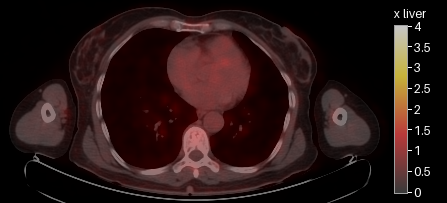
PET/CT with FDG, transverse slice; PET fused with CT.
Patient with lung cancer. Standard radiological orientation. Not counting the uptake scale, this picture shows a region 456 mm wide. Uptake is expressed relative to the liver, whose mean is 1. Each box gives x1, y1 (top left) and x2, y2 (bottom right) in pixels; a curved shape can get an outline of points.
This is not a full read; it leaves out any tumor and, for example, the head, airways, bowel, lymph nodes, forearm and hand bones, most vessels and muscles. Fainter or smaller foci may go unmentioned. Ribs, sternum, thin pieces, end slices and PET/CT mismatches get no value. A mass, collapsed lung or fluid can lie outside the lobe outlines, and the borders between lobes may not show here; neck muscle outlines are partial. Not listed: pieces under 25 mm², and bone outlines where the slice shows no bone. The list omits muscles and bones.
The slice passes through the chest.
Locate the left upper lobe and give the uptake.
Outline 234,32 241,33 263,51 285,82 275,82 246,97 251,85 252,63; mean uptake 0.3 times the liver's.
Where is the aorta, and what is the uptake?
At x1=204 y1=112 x2=223 y2=132; mean uptake 0.7 times the liver's.
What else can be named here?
Left atrium: x1=187 y1=83 x2=225 y2=107; mean uptake 0.7 times the liver's
Myocardium: outline 228,59 240,59 249,71 247,90 234,102 227,101 227,98 241,87 244,79 242,70 211,67
Right lower lobe: x1=101 y1=77 x2=196 y2=168; mean uptake 0.4 times the liver's
Right middle lobe: x1=104 y1=28 x2=185 y2=90; mean uptake 0.2 times the liver's
Left ventricle: x1=205 y1=68 x2=243 y2=97; mean uptake 0.7 times the liver's
Right atrium: x1=165 y1=46 x2=198 y2=93; mean uptake 0.7 times the liver's
Left lower lobe: x1=210 y1=83 x2=287 y2=166; mean uptake 0.3 times the liver's
Right ventricle: x1=188 y1=37 x2=241 y2=66; mean uptake 0.7 times the liver's